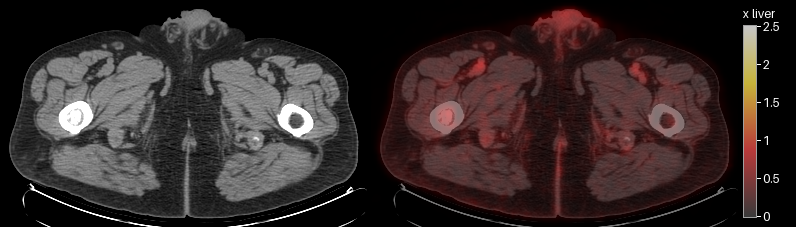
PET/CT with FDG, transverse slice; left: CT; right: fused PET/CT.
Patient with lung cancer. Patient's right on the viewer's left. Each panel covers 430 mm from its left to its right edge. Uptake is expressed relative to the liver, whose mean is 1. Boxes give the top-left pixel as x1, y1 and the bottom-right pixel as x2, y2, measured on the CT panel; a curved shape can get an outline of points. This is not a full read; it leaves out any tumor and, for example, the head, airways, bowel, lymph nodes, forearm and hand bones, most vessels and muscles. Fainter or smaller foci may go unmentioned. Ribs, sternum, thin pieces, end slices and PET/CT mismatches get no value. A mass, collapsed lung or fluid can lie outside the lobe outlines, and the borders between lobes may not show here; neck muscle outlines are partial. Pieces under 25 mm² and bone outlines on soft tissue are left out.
Upper thighs.
Structures:
- Left gluteus maximus: x1=220 y1=145 x2=315 y2=198; about 0.2 x liver
- Right gluteus maximus: x1=53 y1=146 x2=154 y2=192; about 0.2 x liver
- Left femur: x1=278 y1=103 x2=313 y2=136; about 0.2 x liver
- Right femur: x1=59 y1=101 x2=92 y2=133; about 0.4 x liver